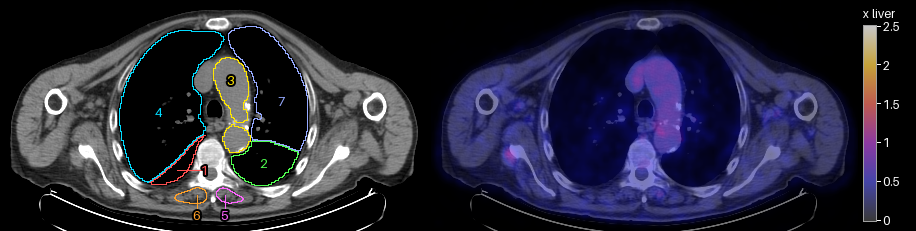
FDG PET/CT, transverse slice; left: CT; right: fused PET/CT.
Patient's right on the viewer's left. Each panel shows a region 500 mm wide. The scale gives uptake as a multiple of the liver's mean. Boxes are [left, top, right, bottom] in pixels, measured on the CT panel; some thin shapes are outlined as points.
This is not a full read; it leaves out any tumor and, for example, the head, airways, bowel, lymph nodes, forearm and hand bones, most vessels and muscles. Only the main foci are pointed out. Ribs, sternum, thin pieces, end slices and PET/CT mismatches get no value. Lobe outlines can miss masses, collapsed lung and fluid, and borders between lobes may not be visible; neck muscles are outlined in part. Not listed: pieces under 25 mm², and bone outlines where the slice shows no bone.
The slice passes through the chest.
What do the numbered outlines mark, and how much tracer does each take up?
1: right lower lobe
2: left lower lobe, mean uptake 0.2 times the liver's
3: aorta, mean uptake 0.7 times the liver's
4: right upper lobe, mean uptake 0.2 times the liver's
5: left deep back muscles, mean uptake 0.5 times the liver's
6: right deep back muscles, mean uptake 0.4 times the liver's
7: left upper lobe, mean uptake 0.2 times the liver's
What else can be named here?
Left humerus: [363, 92, 385, 120]; mean uptake 0.2 times the liver's
Right humerus: [45, 89, 66, 113]; mean uptake 0.2 times the liver's
Left scapula: outline 339,146 348,148 347,155 334,161 317,182 294,195 295,191 306,186 319,175
Right scapula: outline 80,145 89,145 92,148 105,177 122,191 122,195 105,181 97,163 92,158 82,155 79,150
Sternum: [207, 18, 229, 29]
Vertebrae (parts of two levels): [200, 139, 223, 155] and [189, 148, 237, 190] and [211, 196, 214, 201]
Right ribs: [118, 63, 132, 90] and [110, 111, 116, 131] and [113, 143, 121, 160] and [122, 172, 147, 191]
Left ribs: [304, 76, 315, 111] and [307, 127, 315, 147] and [296, 158, 306, 174] and [224, 163, 232, 174] and [256, 185, 288, 196]